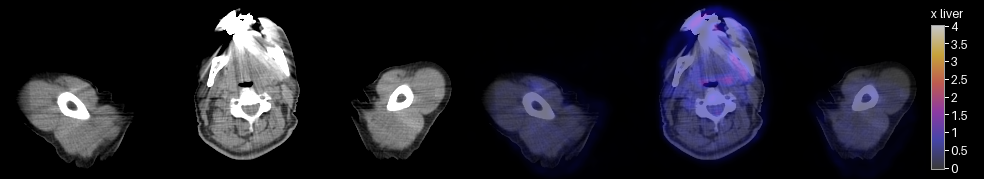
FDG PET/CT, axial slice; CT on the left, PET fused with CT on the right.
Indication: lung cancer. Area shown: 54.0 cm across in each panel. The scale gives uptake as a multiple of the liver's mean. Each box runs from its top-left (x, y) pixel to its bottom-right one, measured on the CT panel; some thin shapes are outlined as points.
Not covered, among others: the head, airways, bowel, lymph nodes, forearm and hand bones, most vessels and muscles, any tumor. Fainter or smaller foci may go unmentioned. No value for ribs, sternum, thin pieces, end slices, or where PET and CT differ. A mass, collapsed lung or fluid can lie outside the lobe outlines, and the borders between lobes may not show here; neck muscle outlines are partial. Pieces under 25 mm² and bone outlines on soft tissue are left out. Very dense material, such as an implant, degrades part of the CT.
Level of the middle cervical spine.
Left humerus, (387, 85) to (412, 110), mean uptake 0.5 times the liver's. Right humerus (58, 92) to (88, 119): mean uptake 0.3 times the liver's. Cervical vertebra (230, 90) to (269, 130): mean uptake 0.8 times the liver's.